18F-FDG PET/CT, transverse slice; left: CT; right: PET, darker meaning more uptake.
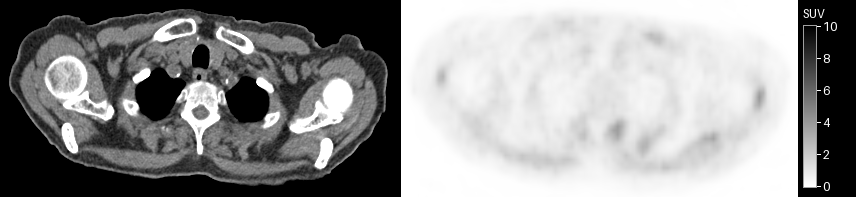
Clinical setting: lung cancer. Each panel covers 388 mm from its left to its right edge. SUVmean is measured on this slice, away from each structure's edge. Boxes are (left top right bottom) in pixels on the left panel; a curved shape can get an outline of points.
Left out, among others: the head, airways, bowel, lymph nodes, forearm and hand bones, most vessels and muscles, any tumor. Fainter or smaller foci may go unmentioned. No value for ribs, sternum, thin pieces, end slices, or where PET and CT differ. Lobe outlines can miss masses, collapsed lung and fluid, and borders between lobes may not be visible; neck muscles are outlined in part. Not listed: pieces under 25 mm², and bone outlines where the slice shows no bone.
Lower neck and top of the chest.
Left upper lobe, (228 78 267 120), SUVmean 0.5. Right upper lobe, (137 70 182 119), SUVmean 0.5. Left thyroid lobe (202 40 223 67): SUVmean 1.5. The right thyroid lobe is at (180 39 201 66). The left deep back muscles are at (205 124 230 151), no mean, as the focus overlaps it. Right deep back muscles (166 120 193 149): SUVmean 1.7. Left clavicle, (216 27 252 52), SUVmean 1.1. Right clavicle (154 18 195 40): SUVmean 1.1. Left humerus (321 79 352 113): SUVmean 0.4. Right humerus (45 56 86 100): SUVmean 0.4. Left scapula, outline 320,99 343,117 321,131 332,148 324,166 318,168 315,166 320,148 318,134 297,133 291,127 298,119 309,117, SUVmean 1.0. The right scapula is at (61 89 112 119) and (62 123 77 153), SUVmean 1.0. Vertebrae (parts of two levels) (188 83 215 88) and (180 90 219 153): SUVmean 1.1. The right ribs are at (132 69 148 82) and (180 91 184 98) and (123 100 138 114). The left ribs are at (257 78 272 92) and (219 93 223 100) and (263 112 278 126).
A focus of increased uptake lies in the left arm or shoulder, at (354 89 362 107); peak SUV 4.0 in this picture. A focus of increased uptake lies in the left deep back muscles, at (208 121 222 140); peak SUV 3.8 in this picture. A focus of increased uptake lies at the level of the lower neck or upper chest, 10 cm left of the midline, next to the left scapula, at (301 133 316 143); peak SUV 3.5 in this picture. There is a focus of increased uptake in the lower neck or upper chest, left of the midline (peak SUV 2.9 in this picture), at (239 138 247 151). Focal uptake in the right arm or shoulder, at (38 73 42 80): peak SUV 2.8 in this picture.